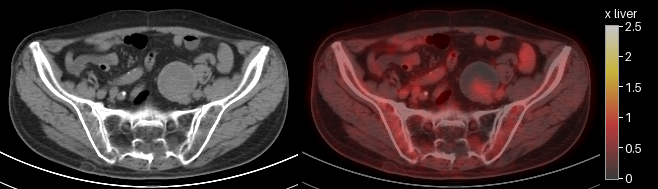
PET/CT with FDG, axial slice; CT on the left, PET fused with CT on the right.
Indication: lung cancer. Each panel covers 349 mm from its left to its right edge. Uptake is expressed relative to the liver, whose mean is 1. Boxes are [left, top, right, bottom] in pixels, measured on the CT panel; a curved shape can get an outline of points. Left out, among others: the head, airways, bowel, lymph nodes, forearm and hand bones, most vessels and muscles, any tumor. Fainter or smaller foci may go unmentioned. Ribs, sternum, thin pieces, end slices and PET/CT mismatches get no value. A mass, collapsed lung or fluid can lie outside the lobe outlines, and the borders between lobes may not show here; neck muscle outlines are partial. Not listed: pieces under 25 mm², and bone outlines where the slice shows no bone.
Pelvic level.
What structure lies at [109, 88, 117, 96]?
Right iliac vein.
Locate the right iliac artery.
At [117, 66, 144, 84] and [97, 89, 105, 97].
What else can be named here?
Sacrum: [96, 106, 198, 162]; mean uptake 0.3 times the liver's
Right iliopsoas: [52, 65, 97, 98]; mean uptake 0.4 times the liver's
Left deep back muscles: [155, 159, 175, 169]
Right gluteus medius: outline 22,73 49,100 66,110 78,122 83,132 82,139 75,138 42,119 27,105 17,86 17,77; mean uptake 0.3 times the liver's
Left iliac vein: [168, 92, 191, 103]
Left iliopsoas: outline 255,51 256,54 246,65 239,85 225,96 210,100 205,86 195,78 193,69 196,66 206,67 210,71 212,82 231,78 242,71 247,58; mean uptake 0.3 times the liver's
Right ilium: outline 33,42 38,43 62,89 96,104 95,111 110,148 107,157 112,162 98,155 75,108 52,92 42,80 29,48; mean uptake 0.6 times the liver's
Left gluteus maximus: outline 251,128 253,132 250,136 237,146 203,164 196,164 213,147
Left gluteus medius: outline 275,67 279,67 283,74 282,89 275,104 263,115 212,143 211,138 216,129 230,113 248,103 266,87; mean uptake 0.3 times the liver's
Right gluteus minimus: outline 28,58 31,59 37,74 44,83 66,105 51,98 37,86 28,72
Left iliac artery: [193, 89, 201, 99]
Left ilium: outline 263,47 268,50 256,83 224,109 199,154 191,161 182,163 180,157 188,146 199,110 236,90; mean uptake 0.5 times the liver's
Right gluteus maximus: outline 43,126 77,142 89,150 96,160 87,160 53,141 45,135; mean uptake 0.3 times the liver's
Right deep back muscles: [120, 157, 144, 169]
Left gluteus minimus: outline 267,57 271,57 274,62 268,82 245,102 229,110 229,106 257,82